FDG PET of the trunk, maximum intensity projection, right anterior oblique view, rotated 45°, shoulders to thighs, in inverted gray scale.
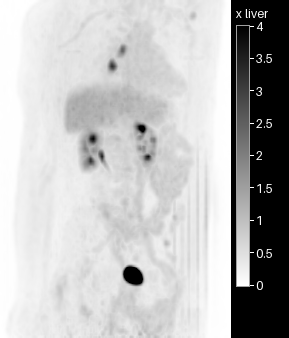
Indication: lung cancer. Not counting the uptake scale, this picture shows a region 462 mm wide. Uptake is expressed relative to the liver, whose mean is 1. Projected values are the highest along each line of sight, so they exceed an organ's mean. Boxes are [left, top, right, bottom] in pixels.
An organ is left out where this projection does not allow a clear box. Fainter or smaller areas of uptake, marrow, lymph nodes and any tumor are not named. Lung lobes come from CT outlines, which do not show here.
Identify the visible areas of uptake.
From top to bottom:
Liver: [61, 82, 169, 140]; projected value about 1.1 x the liver's mean
Left kidney: [128, 117, 161, 173]; peak over 4 x liver, where the scale ends
Right kidney: [76, 128, 109, 178]; peak uptake 3.9 times the liver's mean
Urinary bladder: [121, 264, 146, 288]; peak over 4 x liver, where the scale ends
Focal uptake in the right lung field, in or next to the right middle lobe, at [107, 59, 118, 73]: peak uptake 3.2 times the liver's mean. A focus of increased uptake lies in the chest, near the midline, at [117, 44, 127, 58]; peak uptake 2.4 times the liver's mean.